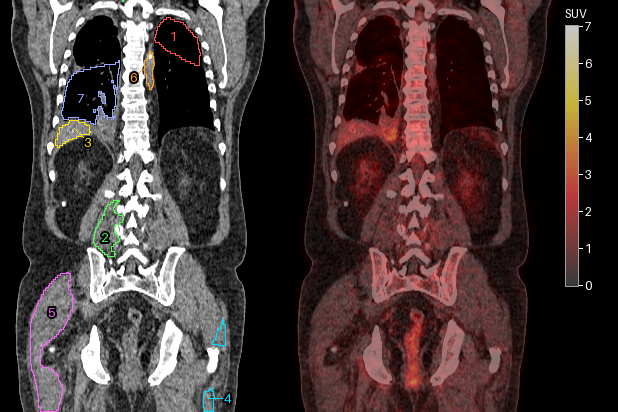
FDG PET/CT, coronal reformat; CT on the left, PET fused with CT on the right.
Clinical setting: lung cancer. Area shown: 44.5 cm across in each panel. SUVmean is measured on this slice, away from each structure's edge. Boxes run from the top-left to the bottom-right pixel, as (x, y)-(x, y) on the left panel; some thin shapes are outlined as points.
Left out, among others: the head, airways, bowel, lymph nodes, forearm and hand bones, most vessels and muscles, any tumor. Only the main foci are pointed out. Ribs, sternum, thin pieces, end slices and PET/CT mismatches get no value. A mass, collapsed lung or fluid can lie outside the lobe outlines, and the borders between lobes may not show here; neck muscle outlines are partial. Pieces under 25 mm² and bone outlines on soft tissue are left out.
The plane lies in the back part of the trunk.
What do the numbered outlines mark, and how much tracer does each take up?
1: upper lobe of the left lung, mean SUV 0.5
2: right paraspinal muscles, mean SUV 0.9
3: liver, mean SUV 1.8
4: left gluteus maximus, mean SUV 0.7
5: right gluteus maximus, mean SUV 0.6
6: aorta
7: lower lobe of the right lung, mean SUV 0.7
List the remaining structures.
Left kidney: (181, 176)-(187, 184)
Right kidney: (79, 165)-(83, 169)
Lower lobe of the left lung: (154, 43)-(212, 141); mean SUV 0.5
Upper lobe of the right lung: (73, 17)-(119, 70); mean SUV 0.6
Left paraspinal muscles: (141, 200)-(171, 248) and (149, 0)-(155, 1); mean SUV 1.1
Left gluteus medius: (176, 257)-(221, 340); mean SUV 0.7
Right gluteus medius: (77, 257)-(89, 293); mean SUV 0.6
Left pelvic bone: (149, 320)-(180, 385); mean SUV 1.0
Left iliac bone: (158, 247)-(183, 304); mean SUV 1.5
Right pelvic bone: (81, 326)-(109, 383); mean SUV 1.0
Right iliac bone: (87, 247)-(106, 302); mean SUV 1.3
Sacrum: (102, 262)-(159, 299); mean SUV 1.3
Left femur: (207, 346)-(217, 372)
Left scapula: outline (199, 0) (219, 0) (222, 9) (220, 27) (225, 49) (226, 73) (226, 81) (223, 87) (220, 87) (219, 84) (223, 81) (224, 49) (218, 22) (205, 6) (200, 5); mean SUV 1.0
Right scapula: outline (49, 0) (56, 0) (62, 6) (68, 2) (70, 4) (66, 10) (57, 15) (54, 22) (51, 36) (51, 59) (55, 72) (52, 72) (49, 63) (50, 36) (54, 20) (54, 13); mean SUV 1.0
Vertebrae (parts of 17 levels): (125, 0)-(150, 8) and (118, 4)-(131, 16) and (143, 7)-(154, 18) and (126, 22)-(145, 36) and (124, 37)-(143, 51) and (123, 49)-(143, 63) and (123, 62)-(143, 78) and (121, 75)-(143, 89) and (121, 90)-(145, 102) and (122, 103)-(147, 115) and (122, 118)-(148, 132) and (124, 133)-(148, 149) and (124, 150)-(131, 160) and (139, 150)-(150, 162) and (116, 169)-(131, 196) and (137, 170)-(152, 196) and (119, 185)-(125, 196) and (142, 185)-(148, 196) and (105, 191)-(112, 196) and (152, 195)-(160, 199) and (123, 197)-(142, 214) and (143, 204)-(148, 214) and (118, 206)-(122, 211) and (127, 213)-(136, 226) and (116, 225)-(118, 233) and (120, 228)-(121, 233) and (125, 232)-(137, 244) and (118, 249)-(145, 261); mean SUV 1.8
Right ribs: (91, 2)-(116, 8) and (77, 19)-(82, 25) and (121, 21)-(125, 27) and (69, 34)-(73, 40) and (65, 51)-(69, 57) and (60, 64)-(66, 72) and (59, 79)-(64, 87) and (57, 96)-(61, 104) and (53, 116)-(57, 126) and (47, 142)-(51, 153) and (118, 155)-(122, 160) and (49, 170)-(53, 179)
Left ribs: (155, 7)-(188, 18) and (147, 22)-(151, 29) and (196, 28)-(200, 35) and (202, 43)-(207, 50) and (204, 56)-(209, 63) and (206, 71)-(212, 80) and (208, 84)-(214, 93) and (210, 101)-(215, 109) and (215, 120)-(219, 128) and (219, 142)-(224, 153) and (221, 178)-(224, 188)